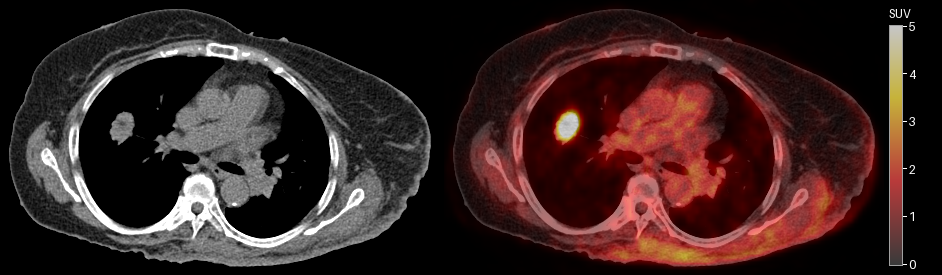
18F-FDG PET/CT, axial view; CT on the left, PET fused with CT on the right.
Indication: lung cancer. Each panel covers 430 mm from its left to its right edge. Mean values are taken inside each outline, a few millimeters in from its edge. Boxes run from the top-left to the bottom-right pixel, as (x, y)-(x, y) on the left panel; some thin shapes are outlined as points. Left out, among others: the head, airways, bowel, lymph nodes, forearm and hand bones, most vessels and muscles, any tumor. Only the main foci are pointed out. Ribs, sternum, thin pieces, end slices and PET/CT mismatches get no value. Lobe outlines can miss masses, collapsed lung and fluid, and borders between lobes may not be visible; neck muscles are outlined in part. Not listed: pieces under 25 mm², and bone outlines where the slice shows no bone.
Chest.
On this slice:
Left lower lobe: (226, 199)-(291, 237); SUVmean 0.7
Right lower lobe: (89, 167)-(188, 226); SUVmean 0.6
Left upper lobe: (252, 73)-(328, 224); SUVmean 0.7
Right upper lobe: (80, 58)-(222, 187); SUVmean 0.6
Aorta: (220, 174)-(248, 206) and (197, 88)-(225, 118); SUVmean 1.7
Pulmonary artery: (174, 87)-(261, 150) and (239, 156)-(267, 187); SUVmean 1.9
Left deep back muscles: (199, 225)-(228, 246); SUVmean 1.7
Right deep back muscles: (165, 224)-(190, 240); SUVmean 1.2
Left scapula: outline (358, 188) (363, 191) (363, 197) (357, 204) (313, 233) (304, 233) (308, 228) (315, 227) (337, 215) (345, 207) (352, 192)
Right scapula: outline (44, 149) (51, 152) (63, 179) (78, 195) (78, 200) (65, 189) (56, 171) (42, 160) (41, 154)
Sternum: (206, 43)-(239, 59)
Vertebrae (parts of two levels): (192, 174)-(215, 198) and outline (189, 179) (190, 193) (207, 201) (208, 214) (221, 229) (208, 218) (199, 217) (205, 209) (205, 204) (199, 200) (190, 204) (190, 210) (195, 215) (193, 217) (168, 229) (169, 224) (185, 209) (185, 185) and (192, 219)-(204, 235)
Right ribs: (83, 76)-(110, 110) and (69, 127)-(78, 163) and outline (75, 176) (84, 182) (96, 206) (115, 225) (128, 230) (144, 229) (161, 221) (172, 211) (180, 196) (183, 207) (165, 228) (125, 234) (95, 217) (80, 193)
Left ribs: (279, 70)-(305, 95) and (329, 136)-(338, 166) and (317, 181)-(335, 214) and outline (215, 200) (227, 222) (252, 238) (275, 238) (296, 228) (299, 230) (273, 246) (245, 243) (225, 232) (211, 211)
A focus of increased uptake lies in the right lung field, in or next to the right upper lobe, at (114, 112)-(134, 138); peak above SUV 5, the top of the scale.